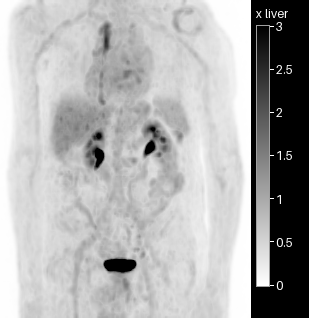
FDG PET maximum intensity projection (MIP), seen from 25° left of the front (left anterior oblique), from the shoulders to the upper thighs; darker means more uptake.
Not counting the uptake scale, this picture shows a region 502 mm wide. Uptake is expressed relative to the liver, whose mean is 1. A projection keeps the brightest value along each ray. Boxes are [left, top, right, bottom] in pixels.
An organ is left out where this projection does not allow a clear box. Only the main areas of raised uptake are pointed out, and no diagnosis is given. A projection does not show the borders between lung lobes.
[{"structure": "liver", "location": "[50, 93, 118, 170]", "uptake": "projected value about 1.1 x the liver's mean"}, {"structure": "spleen", "location": "[149, 98, 191, 145]", "uptake": "projected value about 0.8 x the liver's mean"}, {"structure": "left kidney", "location": "[139, 119, 176, 168]", "uptake": "peak above 3 times the liver's mean, the top of the scale"}, {"structure": "right kidney", "location": "[79, 127, 105, 178]", "uptake": "peak above 3 times the liver's mean, the top of the scale"}, {"structure": "urinary bladder", "location": "[102, 257, 138, 273]", "uptake": "peak above 3 times the liver's mean, the top of the scale"}]
A focus of increased uptake lies over the sternum, at [103, 34, 109, 50]; peak uptake 2.5 times the liver's mean. Focal uptake in the chest, near the midline, at [103, 22, 111, 33]: peak uptake 2.0 times the liver's mean.